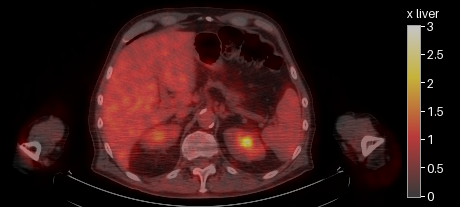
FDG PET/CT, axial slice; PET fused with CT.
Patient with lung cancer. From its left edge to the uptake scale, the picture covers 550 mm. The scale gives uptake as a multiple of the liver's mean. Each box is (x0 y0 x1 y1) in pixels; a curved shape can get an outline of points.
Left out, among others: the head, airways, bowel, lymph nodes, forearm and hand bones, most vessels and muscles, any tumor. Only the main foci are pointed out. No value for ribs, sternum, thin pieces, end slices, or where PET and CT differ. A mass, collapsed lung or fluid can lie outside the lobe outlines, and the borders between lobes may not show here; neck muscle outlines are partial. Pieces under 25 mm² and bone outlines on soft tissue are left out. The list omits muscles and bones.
The slice passes through the abdomen.
Outlined structures:
Left adrenal: (220 111 233 117)
Right adrenal: (173 117 182 122)
Left kidney: (223 128 264 161); about 1.0 x liver
Right kidney: (141 125 179 149); about 1.1 x liver
Liver: (103 31 195 167); mean uptake on this slice 1.0 times the whole liver's mean
Pancreas: (209 81 228 98)
Spleen: (262 88 300 160); about 0.8 x liver
Stomach with its contents: (192 31 222 69) and (229 92 239 103); about 0.3 x liver
Aorta: (197 110 215 127); about 0.7 x liver
IVC: (176 106 190 117)
Portal or splenic vein: (161 88 174 106) and (233 109 263 120)
Increased uptake in or close to the left kidney lies at (242 138 250 145); up to 2.6 x liver.